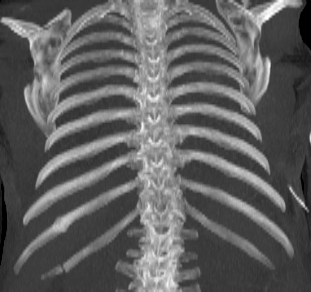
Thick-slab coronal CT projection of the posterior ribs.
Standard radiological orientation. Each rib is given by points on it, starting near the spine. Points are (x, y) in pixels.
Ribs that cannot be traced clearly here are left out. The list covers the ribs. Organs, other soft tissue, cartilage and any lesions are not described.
Right rib 1: (122, 2)
Right rib 2: (121, 11) (78, 21)
Left rib 2: (200, 8) (220, 21)
Right rib 3: (120, 20) (100, 20)
Left rib 3: (178, 19) (199, 19) (220, 30)
Right rib 4: (121, 36) (100, 36) (80, 41)
Left rib 4: (179, 34) (199, 31) (221, 39)
Right rib 5: (123, 54) (102, 55) (81, 58)
Left rib 5: (181, 50) (202, 48) (223, 53)
Right rib 6: (123, 70) (102, 73) (82, 77)
Left rib 6: (182, 68) (202, 66) (223, 70)
Right rib 7: (123, 90) (102, 92) (81, 98)
Left rib 7: (181, 89) (202, 87) (223, 90)
Right rib 8: (122, 113) (102, 116) (81, 123)
Left rib 8: (181, 109) (201, 108) (223, 113)
Right rib 9: (124, 138) (104, 143) (84, 152)
Left rib 9: (182, 132) (203, 131) (224, 141)
Right rib 10: (126, 159) (106, 169) (87, 179)
Left rib 10: (184, 156) (205, 157) (227, 168)
Right rib 11: (129, 186) (109, 195) (90, 207)
Left rib 11: (187, 183) (209, 191) (231, 202)
Right rib 12: (132, 215) (112, 234) (90, 249)
Left rib 12: (190, 210) (212, 226) (232, 238)